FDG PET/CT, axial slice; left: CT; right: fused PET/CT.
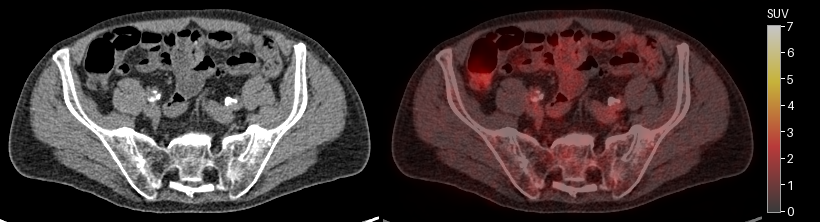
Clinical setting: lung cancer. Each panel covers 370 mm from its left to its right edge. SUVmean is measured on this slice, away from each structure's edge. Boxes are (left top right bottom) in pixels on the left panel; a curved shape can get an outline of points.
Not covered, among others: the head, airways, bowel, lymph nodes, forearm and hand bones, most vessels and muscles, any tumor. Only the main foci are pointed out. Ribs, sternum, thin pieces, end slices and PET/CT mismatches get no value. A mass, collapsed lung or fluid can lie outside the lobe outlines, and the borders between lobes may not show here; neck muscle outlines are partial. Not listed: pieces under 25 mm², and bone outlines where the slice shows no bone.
The slice passes through the pelvis.
Structures:
- Left iliac artery: (225 97 241 108)
- Right iliac artery: (145 89 160 101)
- Left iliac vein: (207 102 235 122); mean SUV 1.4
- Right iliac vein: (144 103 160 118)
- Left paraspinal muscles: (199 194 221 202)
- Right paraspinal muscles: (161 189 184 201)
- Left gluteus maximus: outline 310,152 314,152 315,161 306,170 256,193 271,171; mean SUV 0.6
- Right gluteus maximus: outline 54,151 69,152 107,169 129,188 132,196 127,198 103,182 68,167 56,159; mean SUV 0.5
- Left gluteus medius: outline 322,71 329,72 340,88 343,100 340,128 329,138 267,167 279,143 306,122 321,104; mean SUV 0.6
- Right gluteus medius: outline 37,88 44,89 50,107 71,128 106,151 113,165 69,148 48,144 34,133 31,99; mean SUV 0.6
- Left gluteus minimus: (296 57 321 125); mean SUV 0.6
- Right gluteus minimus: outline 51,71 56,71 58,75 64,105 86,130 65,121 54,108 48,87; mean SUV 0.6
- Left iliopsoas muscle: (241 59 295 125); mean SUV 0.6
- Right iliopsoas muscle: (76 80 144 128); mean SUV 0.6
- Left iliac bone: outline 299,43 303,43 306,49 306,105 303,113 275,143 255,182 240,196 231,198 234,172 244,164 254,141 253,126 274,128 293,107 295,45; mean SUV 0.9
- Right iliac bone: outline 64,48 69,52 69,70 76,98 87,116 104,128 130,129 129,141 149,179 147,193 152,198 145,198 130,184 104,142 68,108 61,71 53,59 53,55; mean SUV 0.8
- Sacrum: (130 128 253 196); mean SUV 1.0